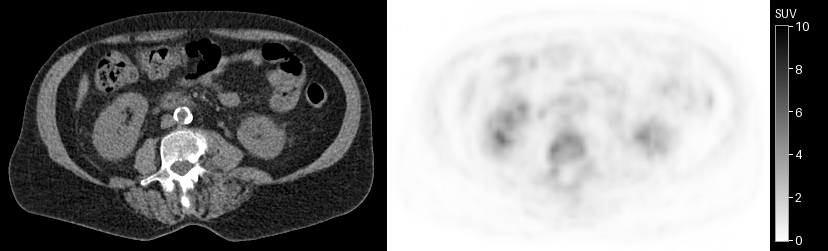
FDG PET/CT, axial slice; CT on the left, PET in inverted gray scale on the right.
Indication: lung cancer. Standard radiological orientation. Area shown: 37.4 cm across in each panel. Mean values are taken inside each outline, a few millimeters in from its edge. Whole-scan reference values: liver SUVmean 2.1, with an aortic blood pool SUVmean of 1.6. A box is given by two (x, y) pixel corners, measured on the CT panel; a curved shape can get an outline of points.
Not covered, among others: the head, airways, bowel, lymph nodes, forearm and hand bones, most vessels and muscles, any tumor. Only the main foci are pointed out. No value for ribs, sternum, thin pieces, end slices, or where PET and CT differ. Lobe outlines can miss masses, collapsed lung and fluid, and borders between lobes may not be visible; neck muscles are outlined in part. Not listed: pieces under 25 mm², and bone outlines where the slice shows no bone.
The slice passes through the abdomen.
Anatomy and uptake:
- Left kidney: (238, 116)-(284, 158); SUVmean about 2.5, above the liver
- Right kidney: (93, 93)-(147, 158); SUVmean about 2.8, above the liver
- Liver: (76, 75)-(87, 106)
- Aorta: (175, 107)-(190, 121)
- Inferior vena cava: (161, 115)-(174, 128)
- Left deep back muscles: (193, 176)-(241, 215); SUVmean about 0.6
- Right deep back muscles: (128, 186)-(181, 221); SUVmean about 0.6
- Left psoas: (211, 135)-(240, 168); SUVmean about 0.9
- Right psoas: (135, 139)-(155, 172); SUVmean about 0.8
- Vertebrae (parts of two levels): (142, 130)-(206, 191) and (187, 181)-(192, 186) and (182, 198)-(187, 205); SUVmean about 3.5
Increased uptake in or close to the right kidney lies at (108, 130)-(121, 145) and (118, 117)-(123, 122); brightest of these: peak SUV 5.7 in this picture.